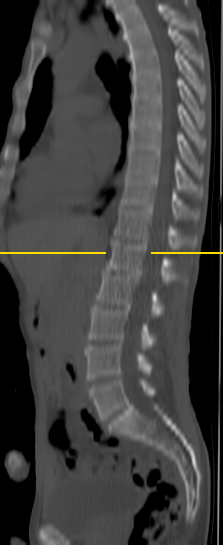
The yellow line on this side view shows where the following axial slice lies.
Level: L1.
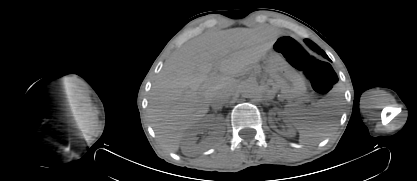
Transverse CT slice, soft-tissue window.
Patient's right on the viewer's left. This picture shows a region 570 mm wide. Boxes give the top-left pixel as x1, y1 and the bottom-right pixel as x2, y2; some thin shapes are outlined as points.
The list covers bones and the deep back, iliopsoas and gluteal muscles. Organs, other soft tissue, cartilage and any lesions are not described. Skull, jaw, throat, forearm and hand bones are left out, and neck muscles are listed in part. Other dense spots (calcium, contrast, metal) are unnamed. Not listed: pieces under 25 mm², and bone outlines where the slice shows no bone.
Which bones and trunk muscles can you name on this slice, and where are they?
[{"structure": "L1 vertebra", "location": "x1=231 y1=103 x2=266 y2=149"}, {"structure": "left 7th rib", "location": "x1=326 y1=51 x2=334 y2=61"}, {"structure": "left 8th rib", "location": "x1=339 y1=72 x2=344 y2=80"}, {"structure": "left 9th rib", "location": "x1=345 y1=91 x2=350 y2=100"}, {"structure": "left 10th rib", "location": "x1=341 y1=114 x2=345 y2=123"}, {"structure": "left 11th rib", "location": "x1=319 y1=139 x2=327 y2=146"}, {"structure": "left 12th rib", "location": "x1=291 y1=144 x2=301 y2=147"}, {"structure": "right 7th rib", "location": "x1=155 y1=62 x2=161 y2=72"}, {"structure": "right 8th rib", "location": "x1=146 y1=82 x2=149 y2=90"}, {"structure": "right 9th rib", "location": "x1=143 y1=99 x2=146 y2=107"}, {"structure": "right 10th rib", "location": "x1=148 y1=127 x2=153 y2=136"}, {"structure": "right 11th rib", "location": "x1=170 y1=154 x2=178 y2=159"}, {"structure": "right 12th rib", "location": "x1=204 y1=150 x2=212 y2=154"}, {"structure": "left humerus", "location": "x1=381 y1=107 x2=400 y2=124"}, {"structure": "left deep back muscles", "location": "x1=256 y1=140 x2=303 y2=162"}, {"structure": "right deep back muscles", "location": "x1=200 y1=148 x2=246 y2=167"}]